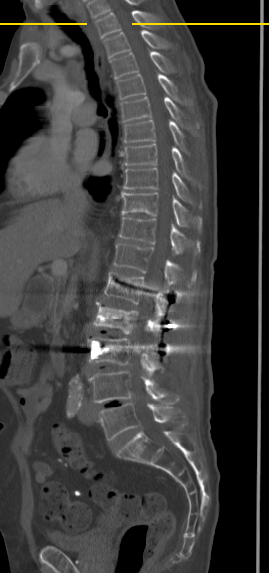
Sagittal CT along the spine; the yellow line, broken over the vertebra, marks the level of the next picture.
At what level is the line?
Level: T2.
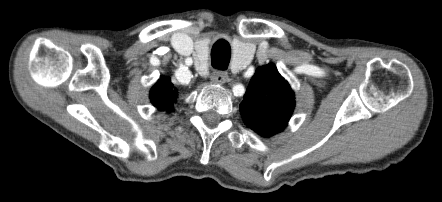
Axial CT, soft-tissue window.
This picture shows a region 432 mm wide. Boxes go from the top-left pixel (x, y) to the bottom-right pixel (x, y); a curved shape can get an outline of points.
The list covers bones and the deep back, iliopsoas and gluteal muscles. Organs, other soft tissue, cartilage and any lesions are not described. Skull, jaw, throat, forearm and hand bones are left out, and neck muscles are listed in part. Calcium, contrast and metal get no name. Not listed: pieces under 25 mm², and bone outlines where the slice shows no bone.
| Structure | Location |
|---|---|
| T2 | (196, 85) to (232, 113) and outline (191, 117) (201, 120) (208, 130) (227, 127) (210, 145) (209, 156) (204, 164) (201, 162) (204, 142) (198, 128) (191, 122) |
| part of T3 | (228, 131) to (243, 147) and (219, 120) to (230, 126) |
| left rib 1 | (277, 63) to (298, 90) |
| left rib 2 | (288, 115) to (303, 130) |
| left rib 3 | (242, 127) to (263, 148) |
| right rib 1 | (142, 71) to (159, 86) |
| right rib 2 | (139, 106) to (154, 118) and (186, 92) to (195, 102) |
| left clavicle | (240, 19) to (285, 36) |
| right clavicle | (138, 20) to (185, 43) |
| left humerus | (359, 58) to (412, 111) |
| right humerus | (29, 38) to (72, 87) |
| left scapula | outline (354, 89) (370, 116) (343, 124) (319, 146) (288, 164) (276, 166) (266, 179) (265, 172) (271, 163) (279, 163) (313, 147) (329, 133) (341, 104) |
| right scapula | outline (85, 44) (98, 48) (104, 61) (108, 76) (106, 99) (141, 127) (140, 133) (145, 139) (153, 141) (153, 156) (134, 147) (124, 157) (104, 150) (100, 146) (100, 135) (67, 111) (69, 105) (83, 104) (107, 132) (129, 144) (135, 141) (132, 139) (136, 135) (132, 133) (135, 132) (133, 127) (92, 89) (69, 89) (74, 72) (88, 63) (81, 49) |
| left paraspinal muscles | (213, 137) to (237, 161) |
| right paraspinal muscles | (173, 128) to (201, 153) |